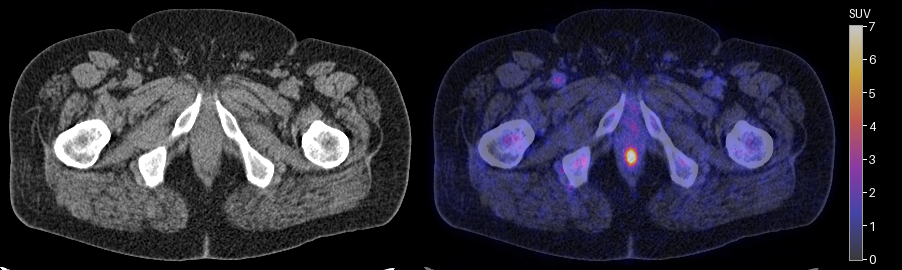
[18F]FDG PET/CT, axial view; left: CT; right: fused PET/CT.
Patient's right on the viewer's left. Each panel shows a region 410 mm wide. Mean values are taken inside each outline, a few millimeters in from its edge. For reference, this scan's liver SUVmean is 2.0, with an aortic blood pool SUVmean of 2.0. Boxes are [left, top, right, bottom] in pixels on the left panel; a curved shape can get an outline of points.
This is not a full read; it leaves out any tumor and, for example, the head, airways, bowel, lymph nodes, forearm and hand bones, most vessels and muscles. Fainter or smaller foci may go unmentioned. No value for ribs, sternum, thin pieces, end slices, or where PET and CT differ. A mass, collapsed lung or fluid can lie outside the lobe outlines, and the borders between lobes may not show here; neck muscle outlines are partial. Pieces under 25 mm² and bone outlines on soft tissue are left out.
The slice passes through the pelvis.
Left gluteus maximus [228, 170, 366, 229]: SUVmean 0.6. The right gluteus maximus is at [49, 170, 185, 229], SUVmean 0.6. Left iliopsoas: [303, 107, 319, 124]. The right iliopsoas is at [96, 93, 115, 117], SUVmean 0.9. Left ischium and pubic bone outline 216,98 232,114 249,146 272,162 272,177 265,186 257,186 246,177 245,162 223,129 214,104: SUVmean 1.3. The right ischium is at [139, 145, 167, 186], SUVmean 1.6. The right pubic bone is at outline 197,94 201,100 192,126 173,140 170,138 177,119 196,100, SUVmean 1.4. Left femur, [301, 120, 348, 168], SUVmean 1.3. The right femur is at [54, 119, 110, 167], SUVmean 1.1.
There is increased uptake outside the named organs at [201, 148, 212, 165] (peak above SUV 7, the top of the scale).